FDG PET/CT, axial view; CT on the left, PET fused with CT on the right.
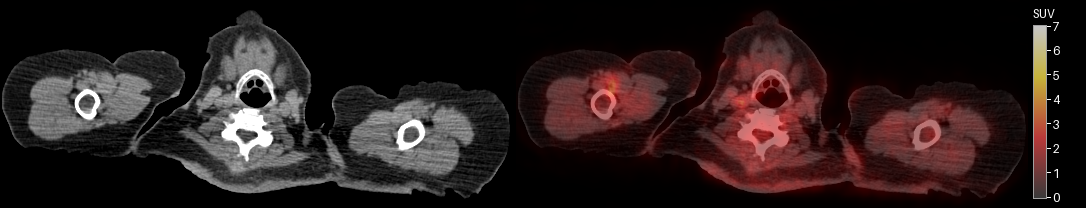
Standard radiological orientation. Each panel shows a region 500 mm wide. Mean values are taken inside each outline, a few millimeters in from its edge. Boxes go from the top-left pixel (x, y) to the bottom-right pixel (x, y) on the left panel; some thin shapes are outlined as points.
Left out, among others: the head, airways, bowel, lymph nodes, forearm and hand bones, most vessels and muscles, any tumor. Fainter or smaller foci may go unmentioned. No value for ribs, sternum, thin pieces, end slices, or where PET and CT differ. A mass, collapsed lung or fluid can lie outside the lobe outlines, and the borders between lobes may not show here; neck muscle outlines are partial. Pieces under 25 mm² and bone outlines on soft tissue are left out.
The slice passes through the middle of the neck.
The left deep back muscles (part) are at (249, 146) to (268, 165), SUVmean 1.5. The right deep back muscles (part) are at (214, 141) to (234, 159), SUVmean 1.7. Left humerus, (397, 120) to (424, 150), SUVmean 1.4. Right humerus, (75, 89) to (99, 119), SUVmean 1.7. The cervical vertebrae (parts of two levels) are at (244, 109) to (257, 112) and (221, 112) to (271, 160).